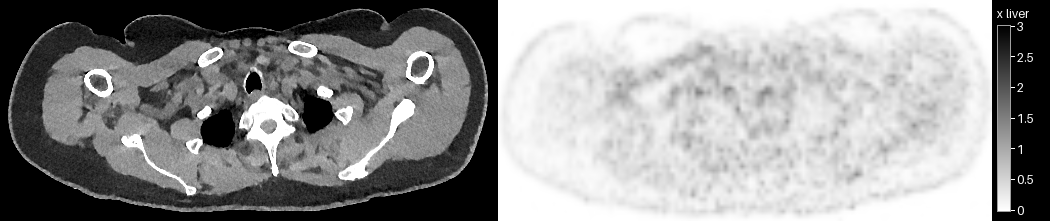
[18F]FDG PET/CT, axial slice; CT on the left, PET in inverted gray scale on the right.
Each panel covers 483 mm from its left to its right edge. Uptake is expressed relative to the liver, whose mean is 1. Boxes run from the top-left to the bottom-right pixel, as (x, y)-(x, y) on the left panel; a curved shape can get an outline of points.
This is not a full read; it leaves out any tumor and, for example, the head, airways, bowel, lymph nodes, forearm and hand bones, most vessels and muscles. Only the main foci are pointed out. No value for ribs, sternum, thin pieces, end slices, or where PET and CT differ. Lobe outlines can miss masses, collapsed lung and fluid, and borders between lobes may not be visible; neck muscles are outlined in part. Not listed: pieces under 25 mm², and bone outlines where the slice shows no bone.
Level of the thoracic inlet.
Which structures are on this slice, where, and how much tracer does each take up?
Structures:
- Left upper lobe: (303, 94)-(334, 133)
- Right upper lobe: (200, 108)-(234, 147); mean uptake 0.3 times the liver's
- Left thyroid lobe: (257, 54)-(269, 65)
- Left deep back muscles: (279, 138)-(302, 170); mean uptake 0.5 times the liver's
- Right deep back muscles: (240, 141)-(267, 173); mean uptake 0.5 times the liver's
- Left clavicle: (287, 40)-(316, 56); mean uptake 0.6 times the liver's
- Right clavicle: (198, 46)-(223, 65); mean uptake 0.7 times the liver's
- Left humerus: (407, 49)-(434, 82); mean uptake 0.3 times the liver's
- Right humerus: (83, 68)-(111, 96); mean uptake 0.4 times the liver's
- Left scapula: outline (403, 100) (411, 100) (414, 113) (401, 122) (389, 141) (372, 155) (365, 176) (343, 179) (340, 174) (344, 169) (362, 160) (386, 138) (393, 111); mean uptake 0.6 times the liver's
- Right scapula: outline (132, 134) (139, 135) (147, 158) (155, 166) (176, 175) (186, 185) (194, 188) (193, 193) (186, 193) (176, 179) (155, 170) (146, 161) (142, 151) (126, 147) (122, 137)
- Vertebrae (parts of two levels): (249, 97)-(283, 113) and outline (274, 112) (279, 112) (286, 127) (291, 128) (276, 146) (276, 176) (266, 146) (251, 136) (255, 117) (271, 116)
- Right ribs: (197, 106)-(210, 117) and (240, 112)-(251, 127) and (186, 138)-(201, 153)
- Left ribs: (317, 86)-(332, 97) and (284, 106)-(297, 119) and (336, 106)-(352, 123)